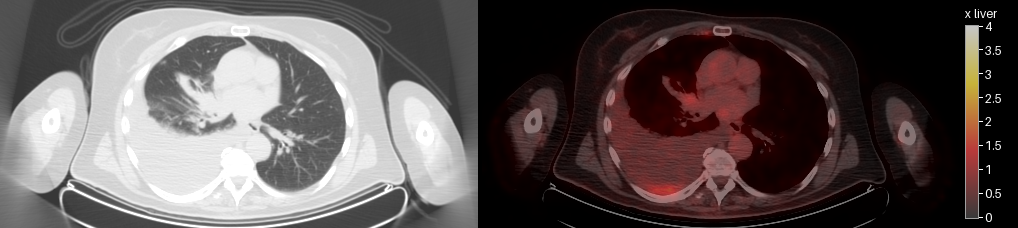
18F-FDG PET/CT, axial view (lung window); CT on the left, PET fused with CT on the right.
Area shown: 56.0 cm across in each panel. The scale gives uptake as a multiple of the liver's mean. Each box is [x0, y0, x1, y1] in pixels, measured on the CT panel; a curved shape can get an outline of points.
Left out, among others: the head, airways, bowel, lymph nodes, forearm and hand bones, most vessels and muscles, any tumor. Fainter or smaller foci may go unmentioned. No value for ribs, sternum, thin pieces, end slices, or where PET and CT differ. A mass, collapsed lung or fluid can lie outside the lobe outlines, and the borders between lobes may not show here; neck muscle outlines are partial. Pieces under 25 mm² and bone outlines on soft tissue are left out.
Chest.
| Structure | Location | Uptake |
|---|---|---|
| lower lobe of the left lung | [256, 114, 345, 191] | about 0.2 x liver |
| lower lobe of the right lung | [226, 118, 234, 125] | - |
| middle lobe of the right lung | [143, 67, 183, 120] | about 0.3 x liver |
| upper lobe of the left lung | [246, 36, 344, 126] | about 0.2 x liver |
| upper lobe of the right lung | [156, 36, 243, 84] | about 0.2 x liver |
| left atrium | [224, 88, 264, 117] | about 0.7 x liver |
| aorta | [220, 52, 253, 83] and [246, 133, 271, 159] | about 0.7 x liver |
| pulmonary artery | [254, 58, 276, 84] | about 0.7 x liver |
| left paraspinal muscles | [242, 194, 273, 207] | about 0.4 x liver |
| right paraspinal muscles | [205, 192, 233, 207] | about 0.3 x liver |
| left humerus | [416, 120, 432, 144] | about 0.2 x liver |
| right humerus | [43, 108, 59, 131] | about 0.2 x liver |
| sternum | [231, 26, 249, 35] | - |
| vertebrae (parts of two levels) | [222, 150, 252, 176] and [225, 179, 233, 187] and [243, 180, 251, 188] and [232, 186, 251, 203] | - |
| right ribs | [167, 41, 179, 51] and [136, 65, 148, 80] and [124, 91, 131, 106] and [122, 118, 128, 133] and [127, 147, 137, 168] and outline 221,173 222,181 208,194 184,202 168,200 150,186 170,195 188,195 204,188 | - |
| left ribs | [307, 53, 324, 67] and [336, 83, 345, 97] and [346, 110, 352, 127] and [342, 139, 349, 155] and [314, 167, 334, 192] and [252, 173, 280, 195] | - |
A focus of increased uptake lies in the chest, right of the midline, next to a right rib, at [172, 187, 191, 192]; up to 1.7 x liver.